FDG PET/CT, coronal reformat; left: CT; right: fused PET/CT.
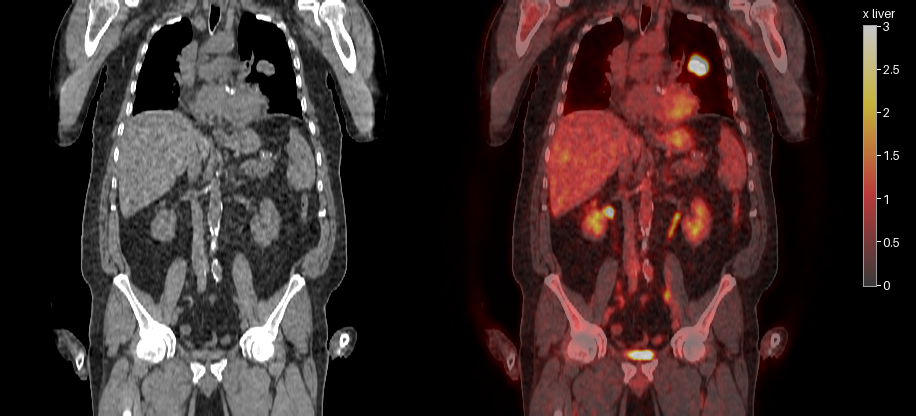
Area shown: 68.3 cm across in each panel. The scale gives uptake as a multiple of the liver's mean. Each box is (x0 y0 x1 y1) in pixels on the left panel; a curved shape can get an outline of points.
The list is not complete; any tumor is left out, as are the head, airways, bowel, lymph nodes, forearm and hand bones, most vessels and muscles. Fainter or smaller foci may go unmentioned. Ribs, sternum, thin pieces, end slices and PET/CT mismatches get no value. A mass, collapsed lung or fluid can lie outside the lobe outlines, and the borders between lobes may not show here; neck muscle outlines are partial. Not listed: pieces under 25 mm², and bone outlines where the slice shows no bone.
The plane lies in the middle of the trunk.
| Structure | Location | Uptake |
|---|---|---|
| left adrenal gland | (231 172 243 187) | - |
| urinary bladder | (192 350 224 359) | peak over 3 x liver, where the scale ends |
| left kidney | (250 197 279 246) | mean uptake 1.2 times the liver's |
| right kidney | (151 200 175 240) | mean uptake 1.4 times the liver's |
| liver | (117 109 195 218) and (198 138 209 155) | mean uptake on this slice 1.0 times the whole liver's mean |
| right lower lobe | (141 100 174 108) | - |
| right middle lobe | (135 78 177 108) | mean uptake 0.3 times the liver's |
| left upper lobe | (239 16 300 115) | mean uptake 0.3 times the liver's |
| right upper lobe | (140 19 190 77) | mean uptake 0.2 times the liver's |
| pancreas | (244 160 274 177) | mean uptake 0.7 times the liver's |
| spleen | (287 128 315 190) | mean uptake 0.8 times the liver's |
| stomach | (222 128 260 152) | mean uptake 1.2 times the liver's |
| right thyroid lobe | (203 0 207 8) | - |
| myocardium | (227 84 264 124) | mean uptake 1.2 times the liver's |
| left atrium | (196 84 230 115) | mean uptake 0.7 times the liver's |
| right atrium | (190 103 199 115) | - |
| left ventricle | (228 94 252 118) | mean uptake 1.1 times the liver's |
| aorta | (208 178 222 237) and (202 34 232 52) | mean uptake 0.8 times the liver's |
| left common iliac artery | (211 260 221 281) | - |
| left iliac artery | (235 297 244 318) | - |
| right iliac artery | (197 266 206 293) and (174 307 180 312) | - |
| left iliac vein | (241 319 247 331) | - |
| right iliac vein | (171 313 177 324) | - |
| right common iliac vein | (195 266 199 274) | - |
| inferior vena cava | (191 200 204 262) and (188 131 202 180) and (196 113 203 121) | mean uptake 0.8 times the liver's |
| portal and splenic vein | (240 163 247 168) | - |
| pulmonary artery | (198 56 231 77) | mean uptake 0.7 times the liver's |
| left gluteus medius | (295 291 309 334) | mean uptake 0.3 times the liver's |
| right gluteus medius | (104 294 121 340) | mean uptake 0.4 times the liver's |
| left gluteus minimus | (282 300 295 340) | mean uptake 0.3 times the liver's |
| right gluteus minimus | (120 291 134 334) | mean uptake 0.3 times the liver's |
| left iliopsoas | outline 238,256 242,256 242,259 247,263 253,293 258,303 268,300 272,294 276,294 288,282 287,290 281,302 277,303 277,306 269,313 263,324 255,324 254,327 249,324 237,296 233,272 and (271 347 286 377) | mean uptake 0.3 times the liver's |
| right iliopsoas | (133 263 183 324) and (133 363 144 377) | mean uptake 0.3 times the liver's |
| left ilium and acetabulum | outline 293,275 300,275 304,284 301,285 300,290 296,290 289,297 283,310 282,318 277,325 276,337 262,337 261,340 257,341 254,349 250,350 250,356 248,352 246,356 243,356 239,346 241,338 249,331 249,328 264,327 274,310 284,299 290,284 290,278 | mean uptake 0.7 times the liver's |
| left pubic bone | (211 360 226 381) | - |
| right ilium and acetabulum | outline 116,275 126,275 131,293 134,294 142,309 148,313 154,322 170,328 175,338 176,347 173,356 167,356 167,347 163,346 160,340 155,340 154,337 141,337 139,334 139,322 132,309 132,303 124,291 120,290 117,284 114,284 | mean uptake 0.7 times the liver's |
| right pubic bone | (190 363 204 381) | - |
| left femur | (252 338 273 362) | mean uptake 0.4 times the liver's |
| right femur | (137 335 165 362) and (123 407 130 415) | mean uptake 0.5 times the liver's |
| left humerus | (319 0 355 71) | mean uptake 0.5 times the liver's |
| right humerus | (85 0 119 55) | mean uptake 0.7 times the liver's |
| left scapula | (298 0 319 24) | mean uptake 0.5 times the liver's |
| right scapula | (125 0 138 5) | - |
| right ribs | (167 16 179 24) and (152 25 160 33) and (142 44 147 52) and (136 63 141 71) and (131 81 135 93) and (126 103 131 115) and (118 125 123 133) and (114 147 117 162) and (112 178 115 187) | - |
| left ribs | (257 16 269 21) and (278 22 285 30) and (289 41 294 49) and (294 59 299 68) and (296 75 300 87) and (301 97 305 108) and (309 122 313 133) and (318 153 320 165) and (319 181 322 190) | - |
On PET there is increased uptake at (244 213 248 218) and (263 228 265 230), in or next to the left kidney (brightest of these: peak uptake 2.8 times the liver's mean). Increased uptake in or close to the right kidney lies at (164 213 166 218) and (173 206 182 218); brightest of these: peak over 3 x liver, where the scale ends.
There is a focus of increased uptake in the left lung field, in or next to the left upper lobe (peak over 3 x liver, where the scale ends), at (257 53 277 74).